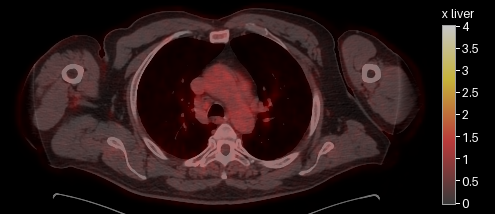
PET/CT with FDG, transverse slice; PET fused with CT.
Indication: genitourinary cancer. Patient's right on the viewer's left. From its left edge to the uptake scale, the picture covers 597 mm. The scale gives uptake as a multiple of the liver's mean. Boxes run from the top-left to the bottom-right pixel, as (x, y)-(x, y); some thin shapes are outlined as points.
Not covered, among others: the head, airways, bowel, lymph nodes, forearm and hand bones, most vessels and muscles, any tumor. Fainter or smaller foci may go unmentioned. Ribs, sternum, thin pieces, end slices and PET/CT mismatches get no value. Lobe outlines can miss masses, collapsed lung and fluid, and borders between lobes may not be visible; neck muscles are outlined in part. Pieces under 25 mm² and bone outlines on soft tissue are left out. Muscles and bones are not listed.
The slice passes through the chest.
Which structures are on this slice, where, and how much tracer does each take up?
| Structure | Location | Uptake |
|---|---|---|
| left lower lobe | (242, 126)-(301, 159) | mean uptake 0.2 times the liver's |
| right lower lobe | outline (207, 138) (204, 147) (196, 155) (190, 157) (178, 157) (175, 155) (197, 145) | - |
| left upper lobe | (231, 35)-(311, 133) | mean uptake 0.2 times the liver's |
| right upper lobe | (138, 38)-(222, 155) | mean uptake 0.3 times the liver's |
| aorta | (206, 67)-(254, 133) | mean uptake 0.9 times the liver's |